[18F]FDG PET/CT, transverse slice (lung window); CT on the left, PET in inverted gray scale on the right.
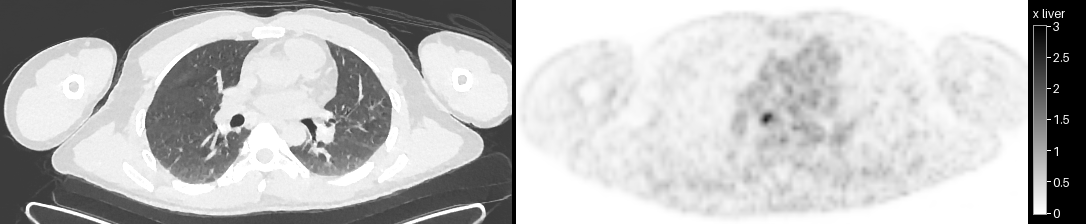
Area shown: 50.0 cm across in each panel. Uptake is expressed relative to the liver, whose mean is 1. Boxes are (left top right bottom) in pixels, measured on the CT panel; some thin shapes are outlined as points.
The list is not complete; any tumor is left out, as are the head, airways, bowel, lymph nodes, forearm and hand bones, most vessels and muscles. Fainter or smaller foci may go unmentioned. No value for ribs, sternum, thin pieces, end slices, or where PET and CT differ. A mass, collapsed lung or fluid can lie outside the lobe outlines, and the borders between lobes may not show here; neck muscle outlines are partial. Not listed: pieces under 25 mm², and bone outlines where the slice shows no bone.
Thoracic level.
The left lower lobe is at (290 137 375 176), mean uptake 0.4 times the liver's. Right lower lobe (146 121 249 183): mean uptake 0.3 times the liver's. Right middle lobe: (195 88 226 120). The left upper lobe is at (324 41 392 149), mean uptake 0.3 times the liver's. The right upper lobe is at (144 38 257 130), mean uptake 0.2 times the liver's. Left atrium (257 92 297 114): mean uptake 0.8 times the liver's. Right ventricle, (284 39 323 72), mean uptake 0.8 times the liver's. The aorta is at (259 57 294 85) and (282 123 306 145), mean uptake 0.9 times the liver's. The pulmonary artery is at (226 104 239 114). The left deep back muscles are at (268 172 307 195), mean uptake 0.3 times the liver's. The right deep back muscles are at (224 172 259 198), mean uptake 0.3 times the liver's. Left humerus (453 68 473 91): mean uptake 0.1 times the liver's. Right humerus, (63 74 85 99), mean uptake 0.1 times the liver's. Left scapula: (379 155 407 182). The right scapula is at (123 163 152 189). Sternum at (253 26 284 38). Vertebrae (parts of two levels) (233 123 295 180) and (259 183 264 191): mean uptake 0.7 times the liver's. Right ribs: (157 44 197 81) and (137 109 145 134) and (242 144 248 154) and (141 149 154 169) and outline 232,165 235,167 230,182 223,185 215,184 207,191 197,194 178,191 171,183 179,181 192,185 215,184. The left ribs are at (348 45 377 69) and (389 89 399 109) and (386 127 397 149) and (281 142 315 177) and outline 372,161 373,168 364,177 347,185 338,185 330,181 344,179 349,173.
Focal uptake in the chest, near the midline, at (245 115 253 123): peak uptake 2.6 times the liver's mean.